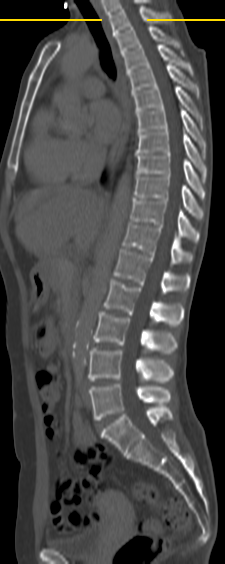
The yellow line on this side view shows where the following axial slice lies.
The line runs through the body of T2.
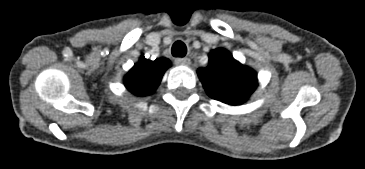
Axial CT, soft-tissue window.
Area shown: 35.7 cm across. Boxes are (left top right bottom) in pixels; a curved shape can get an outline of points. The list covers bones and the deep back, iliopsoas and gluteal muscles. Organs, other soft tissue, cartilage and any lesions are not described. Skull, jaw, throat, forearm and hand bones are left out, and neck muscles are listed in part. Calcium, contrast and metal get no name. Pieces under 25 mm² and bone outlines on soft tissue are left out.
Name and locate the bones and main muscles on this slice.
T2 vertebra: (167 66 194 88) and outline 166,94 179,102 185,102 190,97 198,98 186,111 181,120 180,130 176,130 178,114 175,108 162,97. The part of T3 is at (199 103 214 114). Left 1st rib at (233 52 245 62). Left 2nd rib: (258 71 269 87). Left 3rd rib: (209 100 261 113). Right 1st rib at (122 60 132 70). The right 2nd rib is at (110 83 125 94). Left clavicle at (210 18 232 37). Right clavicle: (121 27 142 49). Right humerus at (36 69 69 104). Left scapula: outline 305,86 315,88 319,100 301,110 305,129 298,142 291,146 296,126 290,119 283,118 281,112. Right scapula at (52 92 92 114) and (50 123 65 139). Left deep back muscles: (186 109 211 130). The right deep back muscles are at (150 105 174 127).